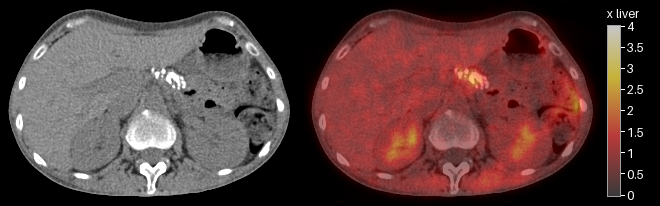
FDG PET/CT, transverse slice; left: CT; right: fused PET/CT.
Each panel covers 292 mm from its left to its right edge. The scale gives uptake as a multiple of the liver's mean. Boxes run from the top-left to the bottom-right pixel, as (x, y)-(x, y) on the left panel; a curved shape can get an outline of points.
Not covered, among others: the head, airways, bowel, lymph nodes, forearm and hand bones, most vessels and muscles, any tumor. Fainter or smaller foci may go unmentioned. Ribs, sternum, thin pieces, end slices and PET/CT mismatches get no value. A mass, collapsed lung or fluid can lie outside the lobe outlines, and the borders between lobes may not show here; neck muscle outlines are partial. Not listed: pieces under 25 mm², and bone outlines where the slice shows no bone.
Abdominal level.
The left kidney is at (188, 117)-(246, 165), mean uptake 1.4 times the liver's. The right kidney is at (73, 120)-(118, 168), mean uptake 1.6 times the liver's. Liver (24, 28)-(201, 170): mean uptake on this slice 1.0 times the whole liver's mean. The stomach is at (181, 29)-(244, 81), mean uptake 0.7 times the liver's. The aorta is at (145, 92)-(163, 108), mean uptake 0.8 times the liver's. The inferior vena cava is at (108, 94)-(137, 116), mean uptake 0.9 times the liver's. Left deep back muscles, (159, 168)-(211, 195), mean uptake 1.4 times the liver's. Right deep back muscles (95, 171)-(144, 193): mean uptake 1.1 times the liver's. Left psoas: (176, 140)-(180, 150). Right psoas at (124, 146)-(127, 153). The vertebra is at (125, 128)-(175, 148) and (141, 163)-(166, 193), mean uptake 0.6 times the liver's. Right ribs: (35, 45)-(46, 58) and (19, 77)-(24, 88) and (16, 114)-(21, 128) and (35, 152)-(44, 164) and (75, 174)-(86, 178). Left ribs: (245, 43)-(257, 54) and (267, 68)-(274, 78) and (276, 99)-(283, 110) and (259, 142)-(269, 154) and (219, 169)-(231, 173).
Increased uptake in or close to the left kidney lies at (221, 129)-(228, 140); peak uptake 2.1 times the liver's mean. On PET there is increased uptake at (86, 149)-(92, 156), (91, 139)-(99, 146) and (104, 130)-(112, 144), in or next to the right kidney (highest among them: peak uptake 2.5 times the liver's mean).
There is also increased uptake at (162, 74)-(176, 83) (peak uptake 2.3 times the liver's mean).